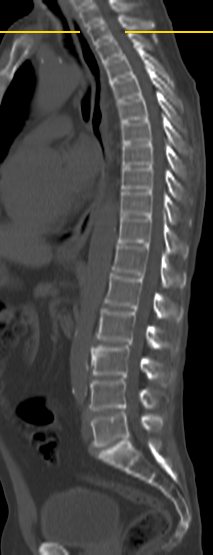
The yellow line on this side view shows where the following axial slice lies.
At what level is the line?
The line runs through the body of T2.
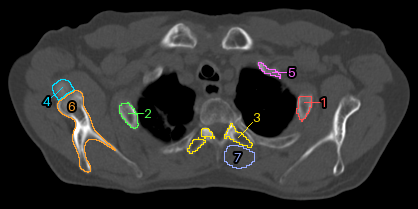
Transverse CT slice, bone window.
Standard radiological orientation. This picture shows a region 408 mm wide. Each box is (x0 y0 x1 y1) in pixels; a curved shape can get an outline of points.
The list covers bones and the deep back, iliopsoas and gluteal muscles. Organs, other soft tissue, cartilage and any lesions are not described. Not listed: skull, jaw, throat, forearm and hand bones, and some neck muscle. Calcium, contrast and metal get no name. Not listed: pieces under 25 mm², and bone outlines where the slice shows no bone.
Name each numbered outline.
1: left rib 2
2: right rib 2
3: T3
4: right humerus
5: left rib 1
6: right scapula
7: left paraspinal muscles
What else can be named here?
T2: (199 99 235 124) and (216 137 228 159)
Left rib 3: outline 236,116 256,136 266,139 293,134 298,136 285,147 259,144 237,126
Right rib 1: (142 66 161 84)
Right rib 3: (161 130 197 152)
Left clavicle: (222 27 256 49)
Right clavicle: (158 23 197 47)
Left scapula: outline 346,94 357,98 360,106 346,121 340,150 343,170 335,174 333,167 337,155 331,143 322,143 303,157 327,132 339,100
Right paraspinal muscles: (186 145 214 168)